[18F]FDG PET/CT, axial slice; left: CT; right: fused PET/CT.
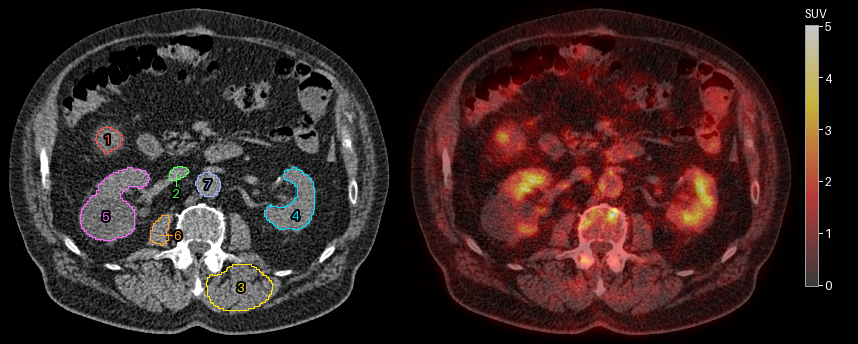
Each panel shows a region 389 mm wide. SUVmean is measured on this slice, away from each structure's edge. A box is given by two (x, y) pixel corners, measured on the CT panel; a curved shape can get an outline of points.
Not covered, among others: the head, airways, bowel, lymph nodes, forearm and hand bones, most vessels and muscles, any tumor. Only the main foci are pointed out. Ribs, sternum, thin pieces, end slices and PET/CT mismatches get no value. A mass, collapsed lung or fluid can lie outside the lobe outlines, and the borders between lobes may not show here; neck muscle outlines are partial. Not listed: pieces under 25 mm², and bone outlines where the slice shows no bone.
Abdomen.
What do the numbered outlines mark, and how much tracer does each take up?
1: liver
2: inferior vena cava
3: left deep back muscles, SUVmean about 0.8
4: left kidney, SUVmean about 2.6
5: right kidney, SUVmean about 1.5
6: right psoas, SUVmean about 1.2
7: aorta, SUVmean about 1.7
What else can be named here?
Pancreas: (167, 134)-(194, 154) and (169, 132)-(177, 137)
Right deep back muscles: (120, 263)-(189, 308); SUVmean about 0.9
Left psoas: (230, 214)-(248, 248); SUVmean about 0.9
Vertebrae (parts of two levels): outline (198, 204) (205, 204) (222, 214) (220, 250) (234, 255) (240, 262) (226, 259) (220, 270) (215, 271) (215, 261) (206, 254) (212, 246) (206, 240) (196, 239) (186, 244) (189, 253) (180, 261) (180, 268) (175, 266) (171, 257) (155, 259) (155, 255) (177, 246) (178, 218) (187, 207) and (181, 255)-(191, 266) and (206, 257)-(212, 270) and (195, 281)-(202, 294); SUVmean about 2.0
Right ribs: (64, 235)-(79, 253) and (106, 264)-(119, 268)
Left ribs: (349, 180)-(356, 202) and (320, 246)-(334, 260) and (277, 271)-(291, 274)